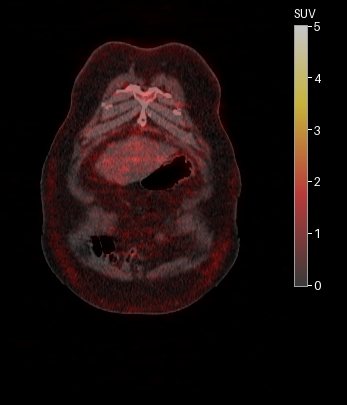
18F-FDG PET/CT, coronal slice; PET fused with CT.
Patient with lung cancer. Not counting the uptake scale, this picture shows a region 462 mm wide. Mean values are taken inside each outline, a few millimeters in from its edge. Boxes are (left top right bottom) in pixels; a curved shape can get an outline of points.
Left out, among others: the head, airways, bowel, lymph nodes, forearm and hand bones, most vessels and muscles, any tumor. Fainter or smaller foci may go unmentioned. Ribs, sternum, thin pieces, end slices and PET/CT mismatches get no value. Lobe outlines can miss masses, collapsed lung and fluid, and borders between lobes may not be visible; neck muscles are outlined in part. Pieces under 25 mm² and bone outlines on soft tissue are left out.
The plane lies in the front part of the trunk.
The liver is at (94 135 176 185). The stomach is at (139 156 194 190), SUVmean 0.2. Sternum: (134 84 154 125).